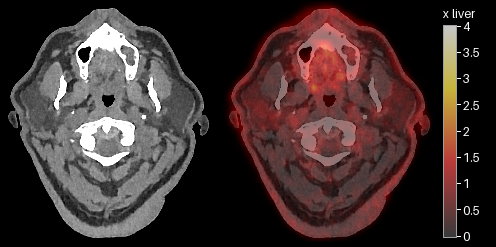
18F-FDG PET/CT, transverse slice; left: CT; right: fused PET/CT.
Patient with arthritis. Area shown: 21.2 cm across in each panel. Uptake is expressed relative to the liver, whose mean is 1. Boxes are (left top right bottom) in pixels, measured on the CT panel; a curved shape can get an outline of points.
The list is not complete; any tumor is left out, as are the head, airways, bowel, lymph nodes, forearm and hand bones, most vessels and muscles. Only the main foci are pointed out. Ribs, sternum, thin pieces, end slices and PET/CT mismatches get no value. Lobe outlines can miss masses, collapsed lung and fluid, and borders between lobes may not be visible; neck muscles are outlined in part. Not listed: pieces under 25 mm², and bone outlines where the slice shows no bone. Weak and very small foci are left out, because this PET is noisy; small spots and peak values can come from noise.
Level of the upper cervical spine.
Anatomy and uptake:
- Cervical vertebrae (parts of two levels): (68 117 137 165) and (101 124 110 134); mean uptake 0.5 times the liver's
Focal uptake at the level of the upper neck, right of the midline, in front of the spine, at (89 83 98 92): peak uptake 2.1 times the liver's mean.